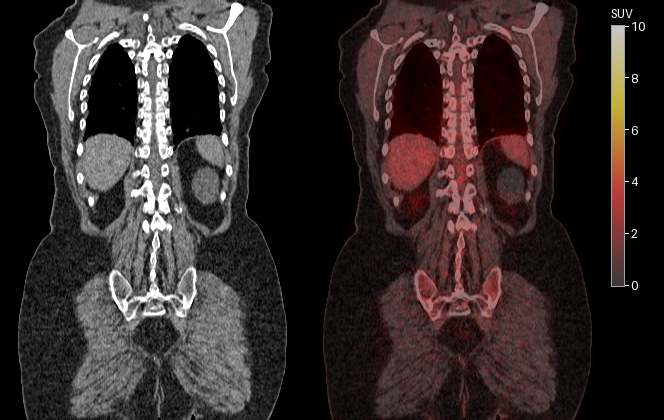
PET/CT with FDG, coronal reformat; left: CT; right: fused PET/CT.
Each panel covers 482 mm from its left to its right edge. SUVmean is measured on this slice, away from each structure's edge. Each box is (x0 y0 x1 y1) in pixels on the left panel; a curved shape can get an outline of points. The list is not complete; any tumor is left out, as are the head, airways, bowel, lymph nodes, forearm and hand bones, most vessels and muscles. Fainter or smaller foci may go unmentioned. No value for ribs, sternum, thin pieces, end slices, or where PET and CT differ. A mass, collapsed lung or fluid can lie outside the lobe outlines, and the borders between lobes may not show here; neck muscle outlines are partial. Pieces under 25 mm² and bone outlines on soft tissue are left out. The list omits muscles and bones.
The plane lies in the back part of the trunk.
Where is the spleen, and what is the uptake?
At (195 135 224 168); SUVmean 2.2, similar to the liver.
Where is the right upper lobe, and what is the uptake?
At (94 43 130 78); SUVmean 0.6, well below the liver.
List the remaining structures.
Left kidney: (196 169 205 179)
Liver: (82 133 131 190); SUVmean 2.4
Left lower lobe: (168 36 222 143); SUVmean 0.7, well below the liver
Right lower lobe: (84 66 136 141); SUVmean 0.8, well below the liver